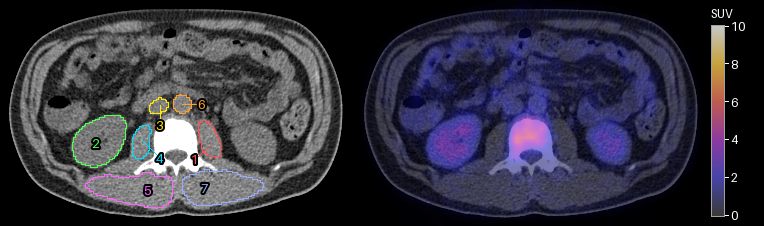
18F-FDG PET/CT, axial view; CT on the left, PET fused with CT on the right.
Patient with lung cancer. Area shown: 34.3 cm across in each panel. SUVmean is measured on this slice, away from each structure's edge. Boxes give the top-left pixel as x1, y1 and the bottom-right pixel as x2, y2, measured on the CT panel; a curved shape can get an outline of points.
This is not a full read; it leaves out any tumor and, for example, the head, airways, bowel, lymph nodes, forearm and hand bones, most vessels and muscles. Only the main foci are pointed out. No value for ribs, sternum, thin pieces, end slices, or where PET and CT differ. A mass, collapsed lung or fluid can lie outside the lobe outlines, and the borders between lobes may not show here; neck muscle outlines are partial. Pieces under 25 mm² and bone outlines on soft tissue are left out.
Abdominal level.
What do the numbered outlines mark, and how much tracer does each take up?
1: left psoas, SUVmean about 0.4
2: right kidney, SUVmean about 2.6
3: inferior vena cava, SUVmean about 1.4
4: right psoas, SUVmean about 0.4
5: right deep back muscles, SUVmean about 0.5
6: aorta, SUVmean about 1.7
7: left deep back muscles, SUVmean about 0.5
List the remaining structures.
Left kidney: x1=230 y1=123 x2=275 y2=164; SUVmean about 2.2
Vertebra: x1=134 y1=120 x2=216 y2=173; SUVmean about 3.8